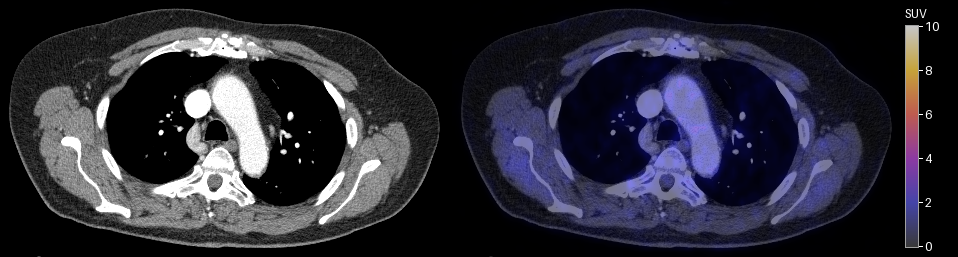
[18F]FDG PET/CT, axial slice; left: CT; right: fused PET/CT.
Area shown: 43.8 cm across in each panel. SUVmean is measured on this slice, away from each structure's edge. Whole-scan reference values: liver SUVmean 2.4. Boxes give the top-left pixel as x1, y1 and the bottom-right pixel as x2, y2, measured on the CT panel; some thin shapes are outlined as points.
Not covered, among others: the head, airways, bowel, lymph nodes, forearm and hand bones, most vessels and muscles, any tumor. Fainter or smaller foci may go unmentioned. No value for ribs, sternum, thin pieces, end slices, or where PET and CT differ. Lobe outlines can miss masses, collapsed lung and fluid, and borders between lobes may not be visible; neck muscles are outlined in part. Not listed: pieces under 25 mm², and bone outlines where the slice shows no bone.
Thoracic level.
| Structure | Location | Uptake |
|---|---|---|
| left lower lobe | x1=244 y1=168 x2=326 y2=205 | SUVmean 0.5, well below the liver |
| left upper lobe | x1=253 y1=60 x2=344 y2=182 | SUVmean 0.5, well below the liver |
| right upper lobe | x1=107 y1=52 x2=223 y2=182 | SUVmean 0.5, well below the liver |
| aorta | x1=213 y1=77 x2=267 y2=175 | SUVmean 1.6, below the liver |
| left deep back muscles | x1=215 y1=200 x2=251 y2=224 | SUVmean 0.6 |
| right deep back muscles | x1=172 y1=194 x2=206 y2=219 | SUVmean 0.9 |
| left scapula | outline 370,160 377,160 379,164 361,176 349,200 325,221 320,222 322,217 333,212 348,197 363,164 | - |
| right scapula | outline 66,136 74,137 80,143 80,166 84,173 107,201 128,209 128,216 97,209 101,203 100,195 79,170 76,150 62,143 | - |
| sternum | x1=207 y1=35 x2=249 y2=56 | - |
| vertebrae (parts of two levels) | x1=202 y1=148 x2=234 y2=170 and outline 204,174 210,193 221,187 223,174 229,177 229,185 243,194 247,204 239,205 227,196 212,198 201,190 186,196 178,195 179,188 195,185 | SUVmean 1.4 |
| right ribs | x1=141 y1=42 x2=177 y2=64 and x1=98 y1=99 x2=107 y2=128 and x1=104 y1=151 x2=121 y2=179 and outline 197,166 201,169 198,177 180,186 174,196 159,192 158,189 161,186 189,176 | - |
| left ribs | x1=325 y1=82 x2=344 y2=108 and x1=345 y1=120 x2=355 y2=147 and x1=232 y1=171 x2=253 y2=203 and x1=315 y1=174 x2=341 y2=205 | - |